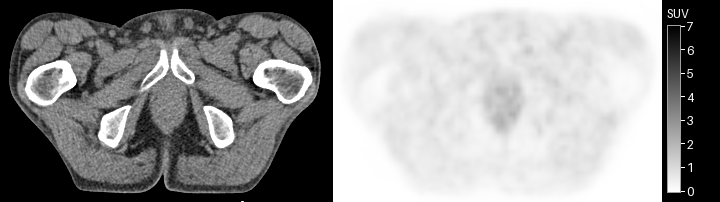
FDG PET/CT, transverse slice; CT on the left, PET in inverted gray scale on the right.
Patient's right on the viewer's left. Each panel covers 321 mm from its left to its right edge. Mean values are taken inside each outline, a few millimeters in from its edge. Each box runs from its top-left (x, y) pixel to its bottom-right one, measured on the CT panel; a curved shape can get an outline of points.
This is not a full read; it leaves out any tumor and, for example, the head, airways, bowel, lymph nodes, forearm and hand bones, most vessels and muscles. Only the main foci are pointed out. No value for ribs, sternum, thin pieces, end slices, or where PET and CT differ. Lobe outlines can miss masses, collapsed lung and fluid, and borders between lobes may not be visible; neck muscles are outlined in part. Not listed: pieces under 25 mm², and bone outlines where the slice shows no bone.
Pelvic level.
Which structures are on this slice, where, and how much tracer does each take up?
Anatomy and uptake:
- Left gluteus maximus: (180, 107) to (287, 183); SUVmean 0.7
- Right gluteus maximus: (43, 111) to (151, 180); SUVmean 0.6
- Left iliopsoas: (242, 45) to (264, 64); SUVmean 0.8
- Right iliopsoas: (69, 53) to (88, 69); SUVmean 0.7
- Left ischium: (203, 105) to (233, 147); SUVmean 0.7
- Left pubic body: (171, 50) to (193, 84); SUVmean 0.8
- Right ischium: (98, 105) to (130, 147); SUVmean 0.6
- Right pubic bone: outline (162, 50) (167, 56) (167, 70) (150, 87) (140, 90) (143, 79) (154, 69); SUVmean 1.0
- Left femur: (253, 60) to (311, 104); SUVmean 0.3
- Right femur: (24, 61) to (76, 106); SUVmean 0.3